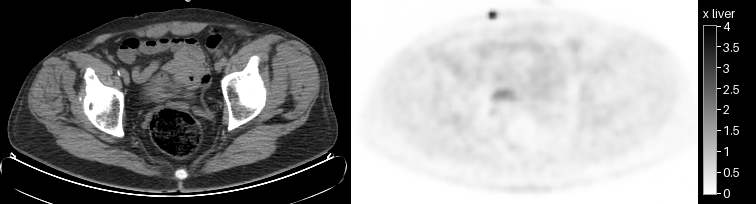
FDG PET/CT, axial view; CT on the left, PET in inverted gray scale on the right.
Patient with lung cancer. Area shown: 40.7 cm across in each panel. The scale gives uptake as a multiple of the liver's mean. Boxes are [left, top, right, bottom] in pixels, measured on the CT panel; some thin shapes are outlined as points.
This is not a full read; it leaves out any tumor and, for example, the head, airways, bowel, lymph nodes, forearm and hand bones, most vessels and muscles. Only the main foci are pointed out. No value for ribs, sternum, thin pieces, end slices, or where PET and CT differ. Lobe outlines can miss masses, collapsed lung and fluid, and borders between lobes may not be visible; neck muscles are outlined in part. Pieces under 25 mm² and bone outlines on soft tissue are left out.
The slice passes through the pelvis.
Bladder: [156, 78, 165, 85]. Left external iliac or femoral artery at [221, 57, 226, 63]. Right external iliac artery at [117, 69, 124, 75]. The left external iliac vein is at [215, 61, 223, 71]. The right external iliac vein is at [122, 72, 129, 84]. The left gluteus maximus is at outline 300,118 304,118 302,125 283,135 266,155 218,171 205,170 205,165 211,158 242,135 261,127 283,125, about 0.3 x liver. The right gluteus maximus is at outline 45,120 61,123 106,146 130,153 155,167 158,173 142,174 77,155 57,142, about 0.4 x liver. Left gluteus medius, [283, 54, 315, 119], about 0.4 x liver. The right gluteus medius is at [31, 69, 68, 122], about 0.4 x liver. Left gluteus minimus, [266, 55, 285, 113], about 0.4 x liver. Right gluteus minimus outline 66,68 73,74 74,88 89,125 73,113 63,90 61,77: about 0.4 x liver. Left iliopsoas muscle, [225, 38, 269, 71], about 0.4 x liver. Right iliopsoas muscle, [75, 54, 119, 88], about 0.7 x liver. Left iliac bone and acetabulum [222, 56, 265, 129]: about 0.5 x liver. The right pelvic bone is at [84, 68, 122, 136], about 0.5 x liver. Coccyx or lowest sacrum: [175, 170, 186, 178].
There is also increased uptake at [138, 12, 144, 17] (up to 3.4 x liver), outside the named organs.